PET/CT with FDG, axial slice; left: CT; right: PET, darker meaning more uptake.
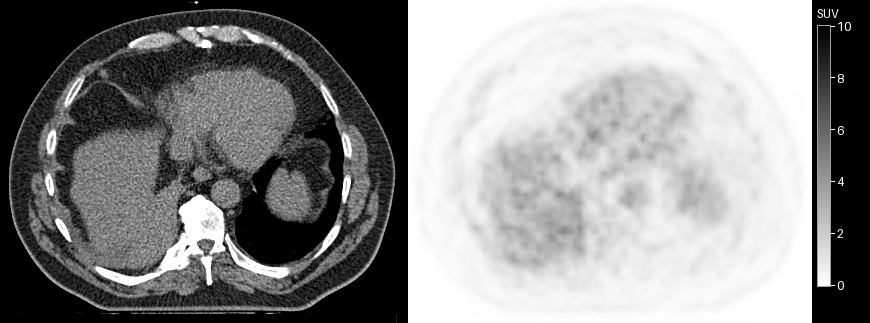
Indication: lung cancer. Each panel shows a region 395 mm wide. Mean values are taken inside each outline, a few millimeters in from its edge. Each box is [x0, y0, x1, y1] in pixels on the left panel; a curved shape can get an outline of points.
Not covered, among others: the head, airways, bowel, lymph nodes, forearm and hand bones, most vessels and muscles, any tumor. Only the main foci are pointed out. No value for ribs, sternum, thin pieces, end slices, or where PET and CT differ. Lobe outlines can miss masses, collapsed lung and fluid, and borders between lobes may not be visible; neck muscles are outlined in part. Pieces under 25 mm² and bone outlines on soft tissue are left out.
Level of the lung bases and upper abdomen.
| Structure | Location | Uptake |
|---|---|---|
| liver | [69, 129, 162, 253] | - |
| left lower lobe | outline 338,137 342,145 342,188 333,224 301,258 285,262 258,261 241,247 235,235 235,219 243,211 243,200 254,190 255,174 276,162 264,186 264,204 268,213 278,222 288,225 314,225 328,208 331,191 337,182 331,165 329,139 | - |
| left upper lobe | [317, 123, 337, 139] | - |
| spleen | [268, 168, 311, 219] | - |
| myocardium | outline 269,80 284,86 293,97 293,125 265,161 254,167 240,167 229,161 215,142 214,123 241,94 | SUVmean about 1.9, below the liver |
| right atrium | [155, 92, 205, 141] | SUVmean about 2.5, similar to the liver |
| left ventricle | [225, 91, 284, 153] | SUVmean about 2.4, similar to the liver |
| right ventricle | [180, 69, 268, 127] | SUVmean about 2.3, similar to the liver |
| aorta | [211, 179, 240, 207] | SUVmean about 2.7, similar to the liver |
| inferior vena cava | [169, 137, 193, 159] | SUVmean about 2.5, similar to the liver |
| left deep back muscles | [212, 260, 256, 285] | SUVmean about 0.6 |
| right deep back muscles | [160, 262, 204, 288] | SUVmean about 0.8 |
| sternum | [196, 38, 210, 47] | - |
| vertebrae (parts of two levels) | [178, 196, 224, 268] and [201, 257, 211, 284] | - |
| right ribs | [66, 75, 83, 104] and [48, 129, 54, 151] and [46, 174, 53, 193] and [55, 219, 70, 241] and [162, 234, 186, 271] and outline 95,266 126,277 157,275 134,284 125,284 101,275 | - |
| left ribs | [322, 85, 336, 113] and [342, 132, 350, 156] and [343, 176, 350, 199] and [315, 225, 339, 256] and outline 227,235 243,255 258,265 288,268 290,271 284,276 272,276 239,264 225,243 | - |
There is a focus of increased uptake in the lower chest or upper abdomen, right of the midline (peak SUV 4.8 in this picture), at [151, 228, 159, 233].